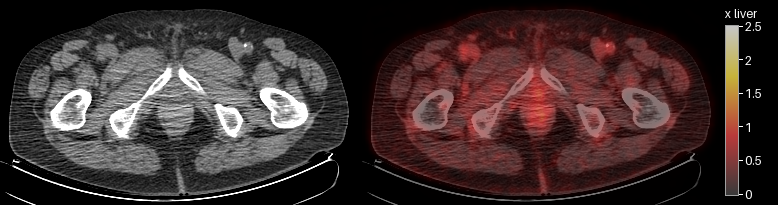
18F-FDG PET/CT, axial slice; CT on the left, PET fused with CT on the right.
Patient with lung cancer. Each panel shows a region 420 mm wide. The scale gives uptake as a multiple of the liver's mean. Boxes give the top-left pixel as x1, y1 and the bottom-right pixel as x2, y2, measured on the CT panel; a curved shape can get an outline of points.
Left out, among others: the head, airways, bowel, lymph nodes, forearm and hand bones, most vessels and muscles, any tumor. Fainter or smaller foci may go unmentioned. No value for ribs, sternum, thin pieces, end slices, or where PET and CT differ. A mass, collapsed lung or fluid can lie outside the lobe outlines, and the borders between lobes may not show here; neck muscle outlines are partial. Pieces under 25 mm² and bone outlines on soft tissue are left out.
Pelvic level.
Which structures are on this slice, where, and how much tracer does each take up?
Outlined structures:
- Left femoral artery: x1=244 y1=42 x2=252 y2=51
- Left femoral vein: x1=232 y1=42 x2=241 y2=53
- Left gluteus maximus: x1=197 y1=134 x2=296 y2=173; mean uptake 0.3 times the liver's
- Right gluteus maximus: x1=53 y1=136 x2=157 y2=174; mean uptake 0.3 times the liver's
- Left iliopsoas: x1=257 y1=61 x2=278 y2=84; mean uptake 0.4 times the liver's
- Right iliopsoas: x1=77 y1=65 x2=93 y2=87; mean uptake 0.4 times the liver's
- Left ischium: x1=214 y1=104 x2=242 y2=136; mean uptake 0.4 times the liver's
- Left pubic bone: x1=178 y1=68 x2=203 y2=95
- Right ischium and pubic bone: outline 168,68 168,79 139,103 126,136 118,136 111,126 111,115 140,101 155,80; mean uptake 0.4 times the liver's
- Left femur: x1=260 y1=87 x2=307 y2=127; mean uptake 0.2 times the liver's
- Right femur: x1=50 y1=89 x2=91 y2=130; mean uptake 0.2 times the liver's